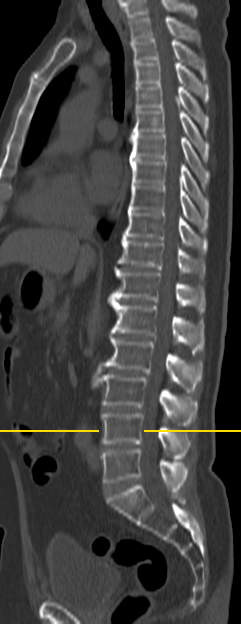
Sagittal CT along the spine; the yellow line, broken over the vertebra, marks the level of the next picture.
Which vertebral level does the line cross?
Level: L4.
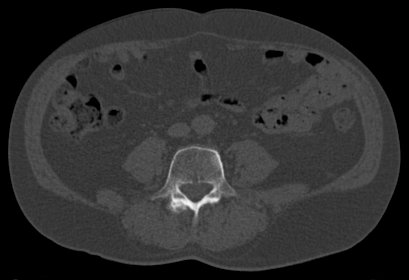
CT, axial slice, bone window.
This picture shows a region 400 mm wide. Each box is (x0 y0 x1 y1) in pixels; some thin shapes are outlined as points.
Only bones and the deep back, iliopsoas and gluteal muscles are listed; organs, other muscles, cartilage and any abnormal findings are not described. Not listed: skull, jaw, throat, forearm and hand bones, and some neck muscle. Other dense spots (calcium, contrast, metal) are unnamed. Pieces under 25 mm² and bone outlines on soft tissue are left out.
Structures:
Part of L3: (175 204 185 212)
L4: (151 145 236 226)
Left paraspinal muscles: (201 198 265 248)
Right paraspinal muscles: (124 204 188 246)
Left psoas muscle: (232 141 271 183)
Right psoas muscle: (129 138 164 181)